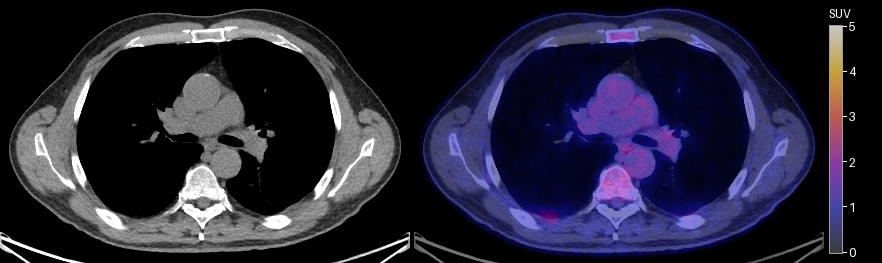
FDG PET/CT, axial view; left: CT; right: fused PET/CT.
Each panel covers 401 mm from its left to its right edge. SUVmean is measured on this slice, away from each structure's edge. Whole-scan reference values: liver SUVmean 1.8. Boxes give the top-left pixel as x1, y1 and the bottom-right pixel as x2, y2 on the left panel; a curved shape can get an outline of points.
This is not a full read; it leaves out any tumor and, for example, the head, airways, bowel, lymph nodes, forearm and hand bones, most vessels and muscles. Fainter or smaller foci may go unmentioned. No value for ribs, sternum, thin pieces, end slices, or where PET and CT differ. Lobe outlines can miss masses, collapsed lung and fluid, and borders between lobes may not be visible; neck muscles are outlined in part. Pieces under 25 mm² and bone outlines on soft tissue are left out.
The slice passes through the chest.
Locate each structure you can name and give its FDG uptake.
Anatomy and uptake:
Left lower lobe: x1=227 y1=152 x2=302 y2=215; SUVmean about 0.6, well below the liver
Right lower lobe: x1=103 y1=144 x2=202 y2=218; SUVmean about 0.5, well below the liver
Left upper lobe: x1=220 y1=39 x2=334 y2=195; SUVmean about 0.3, well below the liver
Right upper lobe: x1=76 y1=42 x2=216 y2=200; SUVmean about 0.3, well below the liver
Aorta: x1=184 y1=73 x2=219 y2=108 and x1=210 y1=147 x2=240 y2=178; SUVmean about 1.5, below the liver
Pulmonary artery: outline 229,92 239,98 241,127 263,141 265,146 261,153 251,152 233,126 208,133 171,128 175,123 190,121 210,110; SUVmean about 1.4, below the liver
Left deep back muscles: x1=206 y1=217 x2=247 y2=238; SUVmean about 0.8
Right deep back muscles: x1=163 y1=216 x2=197 y2=237; SUVmean about 0.9
Left scapula: x1=329 y1=139 x2=373 y2=195
Right scapula: outline 38,134 42,138 52,166 73,187 61,180 44,155 37,154 35,136
Sternum: x1=192 y1=28 x2=224 y2=42
Vertebrae (parts of two levels): x1=183 y1=166 x2=222 y2=199 and x1=208 y1=204 x2=220 y2=210 and x1=185 y1=205 x2=194 y2=209 and x1=183 y1=207 x2=222 y2=226; SUVmean about 1.8
Right ribs: x1=125 y1=41 x2=137 y2=47 and x1=74 y1=83 x2=87 y2=121 and x1=72 y1=157 x2=85 y2=187 and x1=172 y1=191 x2=185 y2=210 and x1=98 y1=210 x2=126 y2=229
Left ribs: x1=278 y1=38 x2=301 y2=52 and x1=330 y1=93 x2=340 y2=129 and x1=315 y1=171 x2=331 y2=198 and x1=220 y1=193 x2=231 y2=209 and x1=263 y1=216 x2=288 y2=227